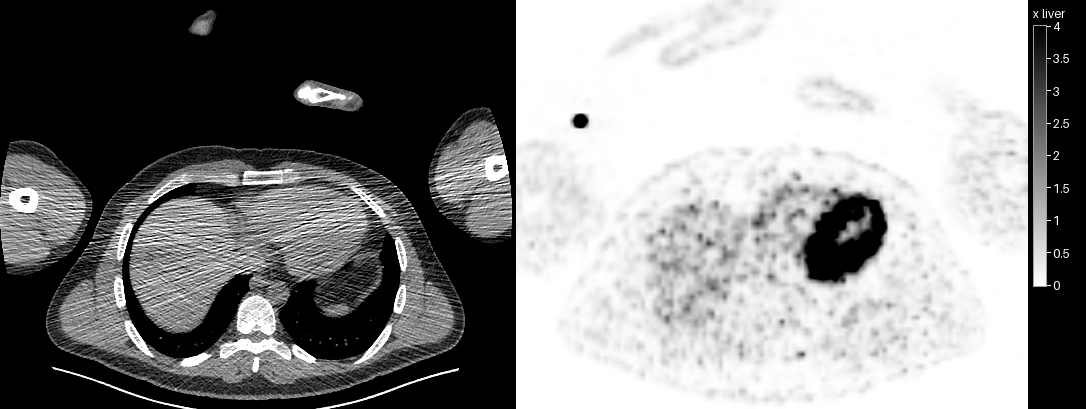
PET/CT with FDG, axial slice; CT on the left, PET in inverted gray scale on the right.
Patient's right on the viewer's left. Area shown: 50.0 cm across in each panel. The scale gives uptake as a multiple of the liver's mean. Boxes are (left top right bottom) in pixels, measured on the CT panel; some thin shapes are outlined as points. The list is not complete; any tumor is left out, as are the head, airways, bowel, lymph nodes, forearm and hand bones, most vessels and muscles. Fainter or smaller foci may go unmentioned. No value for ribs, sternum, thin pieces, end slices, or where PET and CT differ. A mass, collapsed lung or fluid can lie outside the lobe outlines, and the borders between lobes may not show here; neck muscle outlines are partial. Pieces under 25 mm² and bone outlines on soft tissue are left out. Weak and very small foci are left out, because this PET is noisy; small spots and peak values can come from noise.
Lower chest and upper abdomen.
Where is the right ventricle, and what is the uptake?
At (243 186 336 244); mean uptake 1.1 times the liver's.
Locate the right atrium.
At (243 237 256 247).
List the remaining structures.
Vertebrae (parts of two levels): (237 295 274 334) and (220 338 290 357) and (254 357 257 371); mean uptake 0.5 times the liver's
Aorta: (267 282 289 304); mean uptake 0.5 times the liver's
Left ribs: (354 189 384 216) and (395 238 405 270) and (394 286 405 313) and outline 388,326 390,326 390,333 384,344 367,359 357,362 and (292 345 314 361)
Right lower lobe: outline 135,227 137,230 128,256 129,284 145,315 169,333 188,333 194,329 209,312 222,286 236,274 249,276 248,290 238,300 231,321 203,352 173,358 147,344 136,330 127,310 123,284 124,253; mean uptake 0.4 times the liver's
Sternum: (242 171 283 184)
Inferior vena cava: (230 253 263 273); mean uptake 0.6 times the liver's
Myocardium: (283 195 365 276); above 4 times the liver's mean, the top of the scale
Right humerus: (9 187 38 212); mean uptake 0.1 times the liver's
Right deep back muscles: (206 352 251 376); mean uptake 0.2 times the liver's
Left deep back muscles: (261 352 310 379); mean uptake 0.1 times the liver's
Left upper lobe: (379 237 400 269)
Left lower lobe: (279 267 400 359); mean uptake 0.4 times the liver's
Right middle lobe: outline 190,182 195,184 194,193 166,199 153,207 139,226 135,226 141,214 156,199
Liver: (130 199 232 327); mean uptake on this slice 1.0 times the whole liver's mean
Left humerus: (485 155 507 180); mean uptake 0.2 times the liver's
Right ribs: (149 180 177 202) and (118 225 131 259) and (115 278 125 307) and (126 322 153 356) and (181 353 210 365)
Spleen: (333 306 343 310)
Left ventricle: (304 205 356 257); mean uptake 3.8 times the liver's
There is a focus of increased uptake beside the right arm, where the CT shows air (peak above 4 times the liver's mean, the top of the scale), at (56 114 72 127). Tracer in an arm vein, in the injection line or on the skin can give uptake in or beside an arm.